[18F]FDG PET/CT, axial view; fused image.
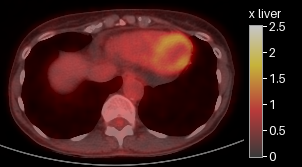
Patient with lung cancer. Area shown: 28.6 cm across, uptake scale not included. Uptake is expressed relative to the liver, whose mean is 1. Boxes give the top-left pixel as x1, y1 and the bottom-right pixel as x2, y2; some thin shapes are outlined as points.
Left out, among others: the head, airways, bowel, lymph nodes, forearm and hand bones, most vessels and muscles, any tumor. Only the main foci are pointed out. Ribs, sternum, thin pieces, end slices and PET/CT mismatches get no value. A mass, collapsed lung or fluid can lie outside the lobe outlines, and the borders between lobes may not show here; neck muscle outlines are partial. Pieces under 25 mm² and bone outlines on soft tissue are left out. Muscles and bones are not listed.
Lower chest and upper abdomen.
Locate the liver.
At x1=55 y1=55 x2=91 y2=75.
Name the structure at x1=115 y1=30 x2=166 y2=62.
Right ventricle, mean uptake 0.8 times the liver's.
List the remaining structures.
Myocardium: outline 170,32 179,32 186,36 190,46 189,55 178,71 159,76 144,63 157,41
Left upper lobe: x1=192 y1=37 x2=207 y2=45
Aorta: x1=123 y1=79 x2=143 y2=98; mean uptake 0.8 times the liver's
Right middle lobe: x1=38 y1=33 x2=91 y2=48
Left lower lobe: x1=138 y1=40 x2=218 y2=134; mean uptake 0.2 times the liver's
Right lower lobe: x1=21 y1=44 x2=120 y2=137; mean uptake 0.2 times the liver's
Inferior vena cava: x1=91 y1=65 x2=115 y2=82; mean uptake 0.7 times the liver's
Left ventricle: x1=157 y1=36 x2=184 y2=68; mean uptake 1.0 times the liver's